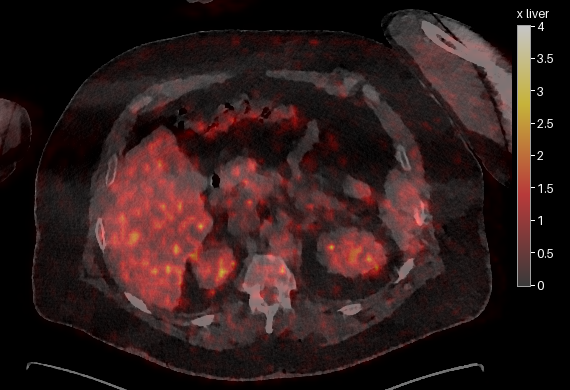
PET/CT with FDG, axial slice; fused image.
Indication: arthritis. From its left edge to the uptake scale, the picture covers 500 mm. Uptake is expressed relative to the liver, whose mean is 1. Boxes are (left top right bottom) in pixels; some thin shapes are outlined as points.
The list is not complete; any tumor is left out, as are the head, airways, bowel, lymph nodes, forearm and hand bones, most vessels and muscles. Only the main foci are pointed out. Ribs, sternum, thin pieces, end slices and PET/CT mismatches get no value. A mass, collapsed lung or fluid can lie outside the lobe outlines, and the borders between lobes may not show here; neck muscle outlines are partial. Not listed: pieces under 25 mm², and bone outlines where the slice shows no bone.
The slice passes through the abdomen.
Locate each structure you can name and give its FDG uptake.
[{"structure": "left adrenal", "location": "(302 214 314 228)"}, {"structure": "gallbladder", "location": "(155 144 194 173)", "uptake": "about 0.7 x liver"}, {"structure": "left kidney", "location": "(316 224 386 276)", "uptake": "about 1.0 x liver"}, {"structure": "right kidney", "location": "(190 243 232 288)", "uptake": "about 1.1 x liver"}, {"structure": "liver", "location": "(104 128 211 308)", "uptake": "mean uptake on this slice 1.0 times the whole liver's mean"}, {"structure": "pancreas", "location": "(230 171 278 210) and (298 189 343 208)", "uptake": "about 0.6 x liver"}, {"structure": "spleen", "location": "(382 172 412 248)", "uptake": "about 0.5 x liver"}, {"structure": "stomach with its contents", "location": "(229 158 254 179)", "uptake": "about 0.7 x liver"}, {"structure": "aorta", "location": "(269 230 294 254)", "uptake": "about 0.7 x liver"}, {"structure": "IVC", "location": "(227 212 258 233)", "uptake": "about 0.4 x liver"}, {"structure": "portal or splenic vein", "location": "(248 184 277 198) and (281 196 306 214)"}, {"structure": "left paraspinal muscles", "location": "(277 304 342 338)", "uptake": "about 0.2 x liver"}, {"structure": "right paraspinal muscles", "location": "(198 309 263 346)", "uptake": "about 0.3 x liver"}, {"structure": "vertebrae (parts of two levels)", "location": "(244 255 294 314) and (265 307 275 332)", "uptake": "about 0.7 x liver"}, {"structure": "right ribs", "location": "(106 159 116 184) and (95 219 105 252) and (126 293 150 312) and (192 315 214 326)"}, {"structure": "left ribs", "location": "(397 147 410 169) and (414 201 427 224) and (395 259 413 283) and (338 304 360 314)"}]
On PET there is increased uptake at (219 268 225 276), in or next to the right kidney (up to 2.7 x liver).